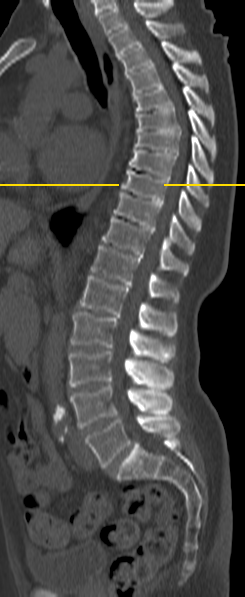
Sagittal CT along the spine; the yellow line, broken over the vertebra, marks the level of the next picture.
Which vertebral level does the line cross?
The line crosses the T9 vertebral body.
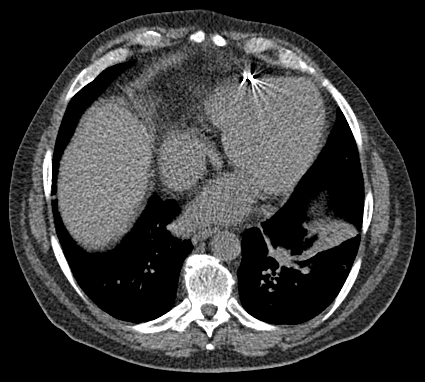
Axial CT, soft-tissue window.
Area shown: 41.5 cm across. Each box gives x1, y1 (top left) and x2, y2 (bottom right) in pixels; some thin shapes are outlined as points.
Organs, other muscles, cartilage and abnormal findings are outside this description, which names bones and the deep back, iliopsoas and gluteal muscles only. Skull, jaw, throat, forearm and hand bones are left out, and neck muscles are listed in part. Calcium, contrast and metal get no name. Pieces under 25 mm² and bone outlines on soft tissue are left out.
Labeled structures:
Part of T7: x1=207 y1=344 x2=212 y2=349
Part of T8: x1=196 y1=319 x2=226 y2=335
T9 vertebra: x1=173 y1=256 x2=233 y2=330
Left 6th rib: outline 328,85 343,97 352,111 356,126 360,131 361,144 356,143 347,117
Left 7th rib: x1=362 y1=194 x2=372 y2=233
Left 8th rib: outline 357,262 358,270 343,300 322,320 333,309 337,296
Left 9th rib: outline 231,298 234,298 248,315 274,329 260,329 242,323 228,308
Right 6th rib: x1=67 y1=70 x2=93 y2=99
Right 7th rib: x1=43 y1=151 x2=50 y2=198
Right 8th rib: x1=53 y1=239 x2=82 y2=297
Right 9th rib: outline 186,298 189,302 188,309 166,329 142,330 134,327 155,321
Left deep back muscles: x1=214 y1=325 x2=270 y2=350
Right deep back muscles: x1=148 y1=327 x2=204 y2=349